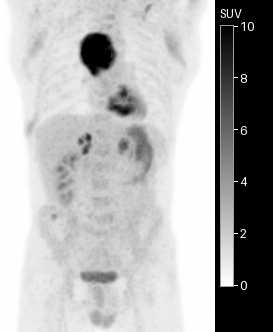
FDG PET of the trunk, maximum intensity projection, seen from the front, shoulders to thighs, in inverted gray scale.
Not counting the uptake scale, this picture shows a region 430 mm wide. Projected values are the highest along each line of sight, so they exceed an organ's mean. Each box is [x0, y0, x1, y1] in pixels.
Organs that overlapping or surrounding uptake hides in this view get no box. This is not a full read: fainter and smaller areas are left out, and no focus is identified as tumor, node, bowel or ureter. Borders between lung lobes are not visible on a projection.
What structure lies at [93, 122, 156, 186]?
Stomach, peak SUV 6.7 in this picture.
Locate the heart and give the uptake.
At [86, 68, 149, 123]; peak above SUV 10, the top of the scale.
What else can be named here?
Right kidney: [47, 143, 87, 213]; peak SUV 5.6 in this picture
Urinary bladder: [78, 265, 119, 290]; peak SUV 6.4 in this picture
Left kidney: [118, 139, 157, 189]; peak SUV 4.8 in this picture
Left adrenal gland: [117, 138, 126, 156]; projected value about SUV 4.6
An area of increased uptake lies in the chest, near the midline, covering [78, 25, 119, 73]; peak above SUV 10, the top of the scale. There is a focus of increased uptake in the chest, right of the midline (peak SUV 8.6 in this picture), at [77, 132, 92, 154]. There is a focus of increased uptake in the lower neck, left of the midline (peak SUV 4.6 in this picture), at [143, 3, 152, 14]. There is a focus of increased uptake in the chest, left of the midline (peak SUV 3.6 in this picture), at [164, 35, 177, 57]. A focus of increased uptake lies at the level of the chest, 14 cm right of the midline, at [34, 38, 40, 48]; peak SUV 3.2 in this picture.